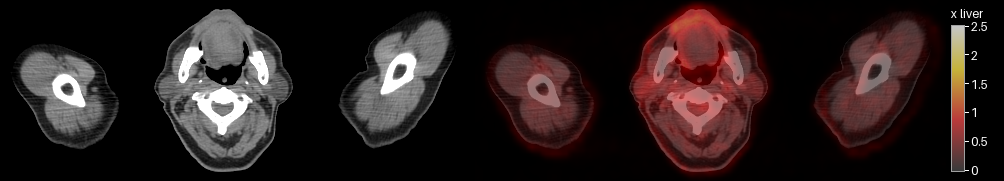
18F-FDG PET/CT, axial slice; left: CT; right: fused PET/CT.
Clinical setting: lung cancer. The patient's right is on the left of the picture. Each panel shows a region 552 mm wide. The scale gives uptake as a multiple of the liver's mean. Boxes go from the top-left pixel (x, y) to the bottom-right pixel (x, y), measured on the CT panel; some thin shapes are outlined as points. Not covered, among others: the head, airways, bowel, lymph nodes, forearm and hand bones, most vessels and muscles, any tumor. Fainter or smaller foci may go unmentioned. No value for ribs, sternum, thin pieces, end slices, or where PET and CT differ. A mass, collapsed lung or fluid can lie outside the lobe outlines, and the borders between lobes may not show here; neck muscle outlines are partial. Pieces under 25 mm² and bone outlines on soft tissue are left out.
Level of the upper cervical spine.
[{"structure": "left humerus", "location": "(381, 53) to (415, 93)", "uptake": "mean uptake 0.2 times the liver's"}, {"structure": "right humerus", "location": "(53, 74) to (84, 106)", "uptake": "mean uptake 0.3 times the liver's"}, {"structure": "cervical vertebra", "location": "outline (222, 88) (235, 94) (240, 102) (243, 101) (242, 95) (251, 101) (225, 127) (224, 132) (220, 133) (218, 125) (201, 110) (192, 97) (195, 93) (202, 93) (203, 98) (208, 99) (211, 93)", "uptake": "mean uptake 0.5 times the liver's"}]